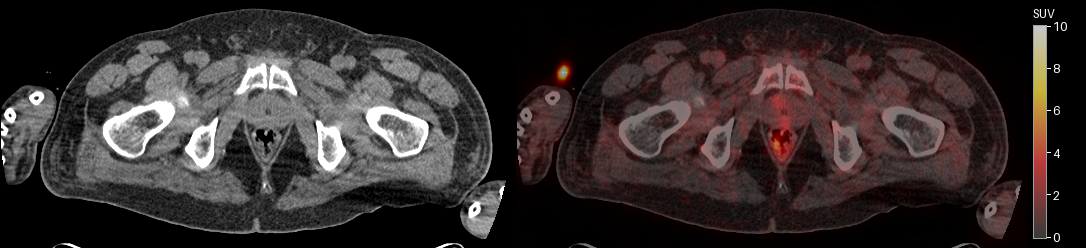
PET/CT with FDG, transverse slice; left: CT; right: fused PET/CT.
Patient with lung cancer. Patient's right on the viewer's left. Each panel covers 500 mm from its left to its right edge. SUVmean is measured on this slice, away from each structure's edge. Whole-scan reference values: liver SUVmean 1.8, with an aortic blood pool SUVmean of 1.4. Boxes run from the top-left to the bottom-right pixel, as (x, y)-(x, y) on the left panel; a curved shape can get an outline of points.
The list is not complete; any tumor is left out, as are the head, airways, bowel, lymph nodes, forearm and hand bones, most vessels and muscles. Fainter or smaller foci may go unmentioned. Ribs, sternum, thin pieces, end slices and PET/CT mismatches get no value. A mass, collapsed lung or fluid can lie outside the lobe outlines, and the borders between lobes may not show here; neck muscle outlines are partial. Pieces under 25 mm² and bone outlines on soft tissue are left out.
Pelvis.
Outlined structures:
Left femoral artery: (346, 56)-(354, 68)
Right femoral artery: (184, 52)-(194, 62)
Left femoral vein: (331, 56)-(344, 68)
Right femoral vein: (195, 52)-(208, 65)
Left gluteus maximus: outline (440, 147) (447, 150) (450, 162) (445, 174) (433, 182) (372, 182) (314, 205) (286, 208) (281, 203) (284, 192) (295, 180) (336, 176) (375, 161) (411, 163); SUVmean about 0.5
Right gluteus maximus: (83, 147)-(243, 202); SUVmean about 0.5
Left iliopsoas: (363, 72)-(393, 102); SUVmean about 0.9
Right iliopsoas: (147, 63)-(179, 92); SUVmean about 0.8
Left ischium: (316, 120)-(344, 170); SUVmean about 0.6
Left pubic bone: (270, 63)-(295, 93); SUVmean about 1.6
Right ischium: (186, 119)-(217, 167); SUVmean about 0.5
Right pubic bone: (236, 63)-(266, 95); SUVmean about 1.4
Left femur: (364, 106)-(428, 156); SUVmean about 0.4
Right femur: (103, 94)-(189, 157); SUVmean about 0.3
A focus of increased uptake lies in or next to an elbow, forearm or hand, at (41, 65)-(53, 80); peak over SUV 10, where the scale ends.
There is increased uptake outside the named organs at (258, 139)-(263, 149) (peak SUV 5.7 in this picture).